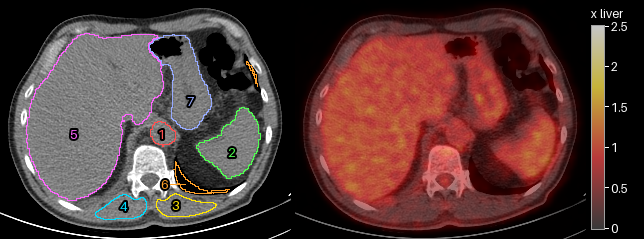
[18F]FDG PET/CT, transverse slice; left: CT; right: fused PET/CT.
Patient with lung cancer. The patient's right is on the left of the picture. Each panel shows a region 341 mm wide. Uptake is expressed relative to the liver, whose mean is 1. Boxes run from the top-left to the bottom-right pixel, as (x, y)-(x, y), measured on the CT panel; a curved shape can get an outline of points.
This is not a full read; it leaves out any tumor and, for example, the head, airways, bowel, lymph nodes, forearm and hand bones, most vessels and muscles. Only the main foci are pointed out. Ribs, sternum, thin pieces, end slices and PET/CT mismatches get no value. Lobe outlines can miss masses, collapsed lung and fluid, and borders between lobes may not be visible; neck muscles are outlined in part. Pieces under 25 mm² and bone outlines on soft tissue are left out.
Lower chest and upper abdomen.
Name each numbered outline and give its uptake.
1: aorta, mean uptake 0.8 times the liver's
2: spleen, mean uptake 1.0 times the liver's
3: left deep back muscles, mean uptake 0.3 times the liver's
4: right deep back muscles, mean uptake 0.3 times the liver's
5: liver, mean uptake on this slice 1.0 times the whole liver's mean
6: left lower lobe
7: stomach, mean uptake 0.8 times the liver's
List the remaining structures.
Inferior vena cava: (123, 115)-(131, 120)
Vertebra: (131, 146)-(168, 197); mean uptake 0.8 times the liver's
Right ribs: (25, 85)-(32, 97) and (21, 110)-(25, 124) and (25, 156)-(33, 172) and (59, 201)-(79, 210)
Left ribs: (250, 60)-(260, 73) and (261, 89)-(267, 101) and (266, 127)-(271, 143) and (168, 172)-(178, 189) and (229, 184)-(245, 195)